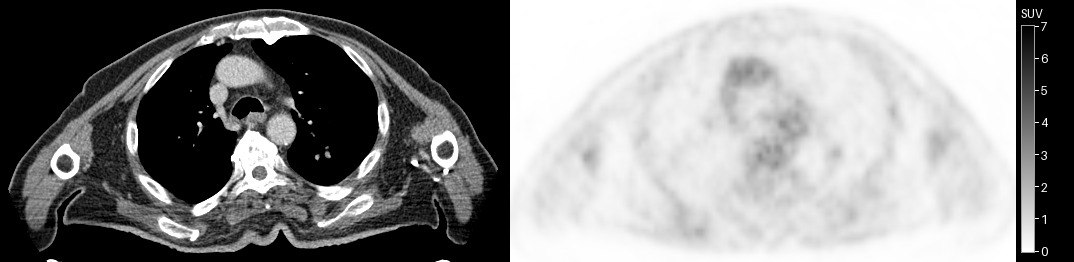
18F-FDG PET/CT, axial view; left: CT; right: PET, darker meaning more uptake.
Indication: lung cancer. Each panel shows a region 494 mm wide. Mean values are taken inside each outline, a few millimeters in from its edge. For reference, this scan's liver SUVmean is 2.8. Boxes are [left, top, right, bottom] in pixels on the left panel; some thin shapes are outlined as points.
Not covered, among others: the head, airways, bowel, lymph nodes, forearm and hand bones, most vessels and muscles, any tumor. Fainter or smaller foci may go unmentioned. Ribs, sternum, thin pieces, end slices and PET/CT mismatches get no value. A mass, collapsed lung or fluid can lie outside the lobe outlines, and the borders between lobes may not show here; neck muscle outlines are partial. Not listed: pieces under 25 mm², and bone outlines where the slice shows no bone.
Chest.
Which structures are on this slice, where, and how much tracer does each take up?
On this slice:
- Left lower lobe: [288, 135, 374, 184]; SUVmean 0.6, well below the liver
- Right lower lobe: [155, 137, 234, 202]; SUVmean 0.7, well below the liver
- Left upper lobe: [252, 35, 376, 150]; SUVmean 0.5, well below the liver
- Right upper lobe: [137, 45, 234, 178]; SUVmean 0.6, well below the liver
- Aorta: [217, 55, 264, 87] and [266, 112, 296, 144]; SUVmean 2.5, similar to the liver
- Left deep back muscles: [269, 188, 302, 208]; SUVmean 1.1
- Right deep back muscles: [229, 191, 261, 213]; SUVmean 1.1
- Left humerus: [431, 131, 457, 169]; SUVmean 1.0
- Right humerus: [51, 143, 79, 178]; SUVmean 0.8
- Left scapula: outline 363,194 371,197 371,203 365,210 356,214 348,213 326,225 319,225 323,220 325,222 335,218 354,199; SUVmean 0.9
- Right scapula: [158, 217, 198, 239]; SUVmean 1.6
- Sternum: [232, 18, 272, 42]
- Vertebrae (parts of two levels): [237, 131, 276, 151] and [229, 148, 294, 198]; SUVmean 2.0
- Right ribs: [145, 60, 170, 91] and [128, 123, 137, 153] and [230, 156, 241, 182] and outline 141,175 153,180 164,189 165,196 170,202 163,201 155,196 143,184 140,179 and [194, 184, 228, 215]
- Left ribs: [298, 25, 308, 34] and [345, 48, 371, 76] and [379, 105, 387, 133] and [359, 151, 378, 178] and [276, 157, 284, 169] and [317, 186, 348, 199]